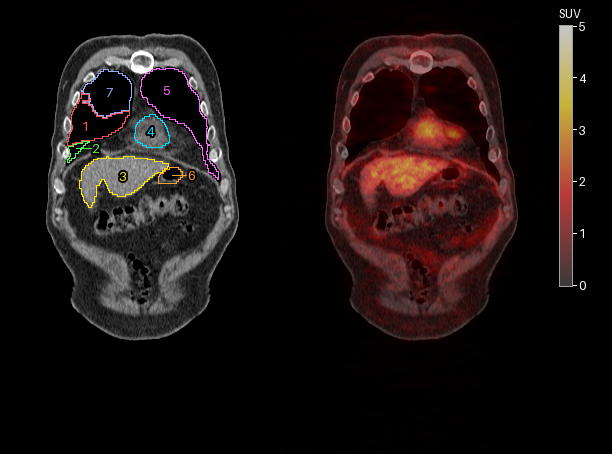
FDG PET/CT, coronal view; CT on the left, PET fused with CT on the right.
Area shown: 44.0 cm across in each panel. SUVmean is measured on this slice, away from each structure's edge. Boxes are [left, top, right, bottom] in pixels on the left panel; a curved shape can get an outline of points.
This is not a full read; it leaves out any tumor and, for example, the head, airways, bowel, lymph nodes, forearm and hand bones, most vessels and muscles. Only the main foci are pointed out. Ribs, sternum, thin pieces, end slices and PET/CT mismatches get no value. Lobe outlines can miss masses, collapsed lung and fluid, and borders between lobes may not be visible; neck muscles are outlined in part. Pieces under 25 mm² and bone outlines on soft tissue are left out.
The plane lies in the front part of the trunk.
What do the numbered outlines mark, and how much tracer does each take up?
1: right middle lobe, SUVmean 0.3, well below the liver
2: right lower lobe
3: liver, SUVmean 2.3
4: right ventricle, SUVmean 2.4, similar to the liver
5: left upper lobe, SUVmean 0.3, well below the liver
6: stomach, SUVmean 0.7, well below the liver
7: right upper lobe, SUVmean 0.3, well below the liver
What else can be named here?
Sternum: [130, 51, 152, 72]
Right ribs: [83, 73, 94, 82] and [72, 92, 79, 104] and [63, 118, 70, 130] and [57, 143, 67, 158]
Left ribs: [189, 77, 196, 87] and [201, 101, 207, 113] and [207, 126, 214, 140] and [208, 148, 221, 162]